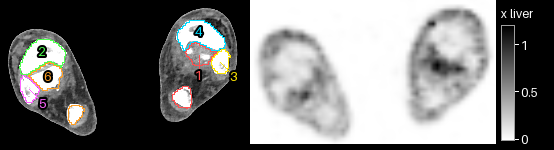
[18F]FDG PET/CT, transverse slice; CT on the left, PET in inverted gray scale on the right.
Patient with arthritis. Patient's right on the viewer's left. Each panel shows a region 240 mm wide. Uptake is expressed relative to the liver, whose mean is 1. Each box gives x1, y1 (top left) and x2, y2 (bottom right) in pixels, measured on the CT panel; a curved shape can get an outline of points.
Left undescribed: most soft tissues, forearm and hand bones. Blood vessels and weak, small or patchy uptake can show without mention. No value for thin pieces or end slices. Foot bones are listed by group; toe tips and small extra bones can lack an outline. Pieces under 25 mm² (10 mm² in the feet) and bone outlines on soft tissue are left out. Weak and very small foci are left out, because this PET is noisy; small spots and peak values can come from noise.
The slice passes through the ankles or feet.
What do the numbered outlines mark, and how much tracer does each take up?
1: left tarsal bones, about 0.1 x liver
2: right tibia, about 0.1 x liver
3: left fibula, about 0.2 x liver
4: left tibia, about 0.1 x liver
5: right fibula, about 0.2 x liver
6: right tarsal bones, about 0.2 x liver